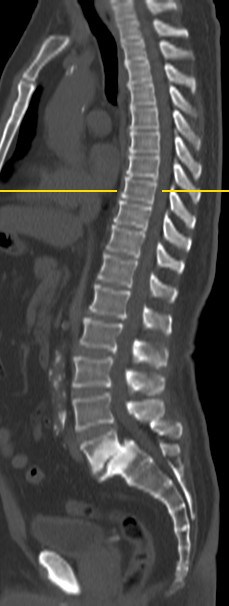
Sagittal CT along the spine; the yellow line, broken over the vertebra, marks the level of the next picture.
Level: T9.
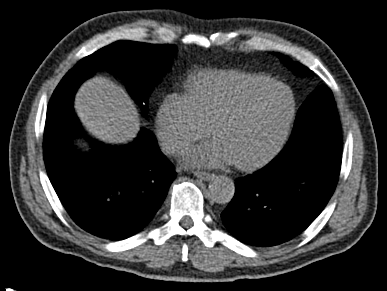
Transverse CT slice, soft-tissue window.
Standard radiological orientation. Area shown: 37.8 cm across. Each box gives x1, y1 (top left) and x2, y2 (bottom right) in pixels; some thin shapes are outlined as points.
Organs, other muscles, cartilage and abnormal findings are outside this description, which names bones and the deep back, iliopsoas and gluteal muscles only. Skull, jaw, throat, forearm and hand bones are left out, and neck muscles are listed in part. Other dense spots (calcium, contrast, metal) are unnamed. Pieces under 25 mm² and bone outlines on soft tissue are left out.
Structures:
- Part of T8: x1=182 y1=244 x2=187 y2=259
- T9: x1=154 y1=183 x2=215 y2=246
- Left rib 6: x1=310 y1=59 x2=337 y2=89
- Left rib 7: x1=341 y1=133 x2=350 y2=178
- Left rib 8: outline 331,206 334,206 326,222 309,240 298,246 304,239 305,230 325,209
- Left rib 9: outline 214,228 226,233 255,254 245,255 224,245 215,237 and x1=204 y1=215 x2=211 y2=224
- Right rib 6: x1=76 y1=47 x2=90 y2=57
- Right rib 7: x1=36 y1=98 x2=46 y2=137
- Right rib 8: outline 41,173 49,179 50,186 63,209 61,217 69,226 65,225 54,211 42,185
- Right rib 9: outline 154,228 157,228 151,238 130,248 114,251 107,246 127,240 131,236 140,235 144,238 145,233
- Left paraspinal muscles: x1=190 y1=240 x2=232 y2=268
- Right paraspinal muscles: x1=138 y1=240 x2=180 y2=263